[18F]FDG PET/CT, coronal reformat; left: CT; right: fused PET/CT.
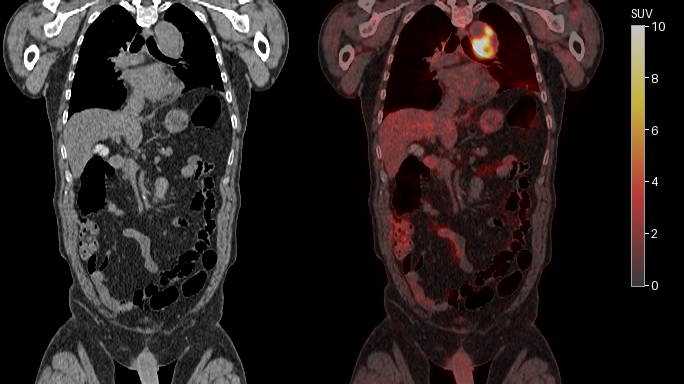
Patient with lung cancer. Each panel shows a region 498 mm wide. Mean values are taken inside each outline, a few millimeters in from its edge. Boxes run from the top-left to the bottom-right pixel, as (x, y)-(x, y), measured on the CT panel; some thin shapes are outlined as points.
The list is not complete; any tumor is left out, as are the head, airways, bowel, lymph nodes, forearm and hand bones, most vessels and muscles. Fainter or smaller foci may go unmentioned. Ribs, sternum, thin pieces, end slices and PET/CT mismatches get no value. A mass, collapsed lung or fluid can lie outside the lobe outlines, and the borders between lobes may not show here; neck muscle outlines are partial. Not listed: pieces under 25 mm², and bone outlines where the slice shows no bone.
The plane lies in the middle of the trunk.
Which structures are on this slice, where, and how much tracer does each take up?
Liver (64, 109)-(153, 177): SUVmean 1.9. Left lower lobe: (184, 82)-(204, 91) and (205, 84)-(223, 91). Right lower lobe (68, 90)-(125, 117): SUVmean 0.5. Right middle lobe (70, 64)-(123, 100): SUVmean 0.5. Left upper lobe, (164, 4)-(222, 85), SUVmean 0.8. Right upper lobe (74, 6)-(140, 78): SUVmean 0.4. Pancreas, (123, 159)-(132, 177) and (159, 146)-(172, 154), SUVmean 1.1. Stomach, (164, 111)-(188, 132), SUVmean 1.7. Myocardium: (167, 84)-(179, 98). The left atrium is at (129, 66)-(168, 98), SUVmean 1.4. The right atrium is at (129, 92)-(143, 106), SUVmean 1.1. Aorta, (154, 21)-(179, 44), SUVmean 1.5 outside the focus. The inferior vena cava is at (121, 101)-(141, 117), SUVmean 1.2. The portal and splenic vein is at (131, 161)-(139, 169) and (153, 155)-(158, 162) and (111, 135)-(119, 141). Pulmonary artery (117, 54)-(142, 66): SUVmean 1.2. Left humerus (254, 32)-(268, 61): SUVmean 0.6. Right humerus, (24, 45)-(38, 70), SUVmean 0.9. Left scapula, outline (203, 2) (215, 7) (227, 7) (228, 9) (233, 7) (239, 15) (244, 13) (248, 19) (247, 31) (238, 31) (223, 12) (211, 6) (203, 5) and (237, 0)-(249, 3), SUVmean 1.1. Right scapula outline (45, 0) (59, 0) (56, 10) (61, 13) (80, 9) (86, 4) (97, 1) (68, 16) (56, 35) (47, 36) (45, 35) (45, 24) (54, 20) (55, 13) (44, 5) (43, 2): SUVmean 1.2. Vertebrae (parts of three levels) (133, 0)-(139, 1) and (133, 0)-(160, 21) and (139, 21)-(153, 25): SUVmean 1.8. Right ribs: (120, 0)-(133, 10) and (88, 13)-(97, 21) and (77, 36)-(83, 46) and (72, 54)-(77, 65) and (68, 73)-(73, 80) and (65, 90)-(69, 98) and (63, 111)-(67, 125) and (61, 146)-(66, 156) and (65, 170)-(69, 179). Left ribs at (159, 2)-(169, 10) and (196, 13)-(205, 21) and (211, 36)-(216, 44) and (216, 54)-(221, 65) and (221, 73)-(226, 81) and (225, 92)-(230, 102) and (231, 116)-(236, 128) and (227, 150)-(232, 164).
Increased uptake at the edge of the aorta covers (154, 26)-(180, 61) (peak above SUV 10, the top of the scale).